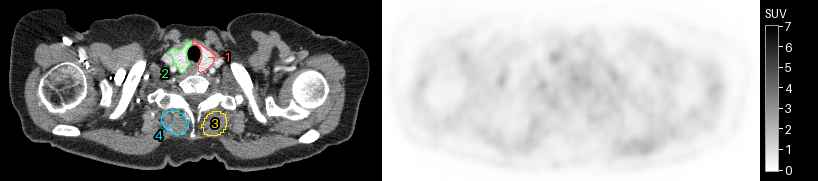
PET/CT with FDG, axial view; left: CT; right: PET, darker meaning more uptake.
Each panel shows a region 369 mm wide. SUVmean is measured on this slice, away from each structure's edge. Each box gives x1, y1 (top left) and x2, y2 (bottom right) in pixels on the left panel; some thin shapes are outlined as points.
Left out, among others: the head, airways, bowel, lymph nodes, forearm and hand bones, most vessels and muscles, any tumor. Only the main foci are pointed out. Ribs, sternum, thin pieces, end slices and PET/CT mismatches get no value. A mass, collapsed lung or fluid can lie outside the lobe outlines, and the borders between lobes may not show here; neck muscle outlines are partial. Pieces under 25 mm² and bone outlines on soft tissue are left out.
Lower neck and top of the chest.
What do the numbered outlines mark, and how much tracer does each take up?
1: left thyroid lobe, SUVmean 1.4
2: right thyroid lobe, SUVmean 1.4
3: left deep back muscles, SUVmean 1.1
4: right deep back muscles, SUVmean 0.9
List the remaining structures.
Left clavicle: outline 232,61 239,63 247,75 246,80 253,101 265,117 265,121 256,117 242,84 243,78 235,73 231,65
Right clavicle: outline 140,59 145,59 146,64 135,89 123,111 111,118 109,113 120,100 126,79
Left humerus: x1=291 y1=70 x2=328 y2=110; SUVmean 0.5
Right humerus: x1=39 y1=62 x2=86 y2=112; SUVmean 0.5
Left scapula: x1=265 y1=98 x2=312 y2=119 and x1=300 y1=130 x2=318 y2=142; SUVmean 0.8
Right scapula: x1=98 y1=82 x2=114 y2=112 and x1=54 y1=125 x2=78 y2=136; SUVmean 0.9
Vertebrae (parts of two levels): x1=180 y1=76 x2=208 y2=92 and x1=157 y1=93 x2=186 y2=107 and x1=201 y1=94 x2=236 y2=109 and x1=201 y1=101 x2=217 y2=109 and x1=177 y1=104 x2=191 y2=115; SUVmean 1.7
Right rib: x1=147 y1=90 x2=164 y2=101
Left rib: x1=234 y1=95 x2=243 y2=103